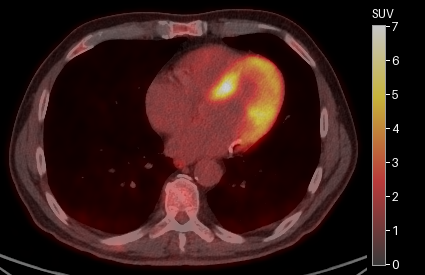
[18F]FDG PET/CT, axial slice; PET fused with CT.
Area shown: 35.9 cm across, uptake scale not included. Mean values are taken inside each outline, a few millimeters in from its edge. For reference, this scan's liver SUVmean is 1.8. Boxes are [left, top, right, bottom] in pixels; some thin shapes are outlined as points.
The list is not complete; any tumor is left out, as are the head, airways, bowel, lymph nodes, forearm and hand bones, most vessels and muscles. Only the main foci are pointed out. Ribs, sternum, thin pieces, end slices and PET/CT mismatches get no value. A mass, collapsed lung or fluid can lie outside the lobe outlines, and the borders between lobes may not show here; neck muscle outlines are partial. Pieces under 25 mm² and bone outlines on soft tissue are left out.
Chest.
Left lower lobe, [208, 149, 313, 232], SUVmean 0.6, well below the liver. Right lower lobe [45, 129, 173, 233]: SUVmean 0.6, well below the liver. Right middle lobe [45, 39, 182, 148]: SUVmean 0.4, well below the liver. Left upper lobe, outline 249,34 275,35 312,69 319,106 319,153 313,170 285,151 257,150 267,140 266,134 276,124 285,104 286,79 282,68 273,59 251,48 231,45 225,39, SUVmean 0.4, well below the liver. Myocardium outline 253,57 267,58 279,67 285,80 285,97 269,131 253,144 238,147 235,141 254,131 273,105 276,84 271,72 262,65 254,65 226,98 206,100 239,65: SUVmean 4.3, well above the liver. The left atrium is at [167, 119, 232, 157], SUVmean 1.5, below the liver. The right atrium is at [143, 75, 193, 132], SUVmean 1.4, below the liver. Left ventricle [203, 65, 275, 140]: SUVmean 2.6, above the liver. Right ventricle, [178, 46, 248, 102], SUVmean 1.7, similar to the liver. Aorta [194, 159, 222, 185]: SUVmean 1.5, below the liver. The left deep back muscles are at [187, 234, 228, 254], SUVmean 0.8. Right deep back muscles, [138, 233, 177, 252], SUVmean 0.8. Sternum at [168, 21, 203, 36]. Vertebrae (parts of two levels) [150, 178, 212, 240] and [178, 233, 184, 246]: SUVmean 1.7. Right ribs: [65, 39, 91, 60] and [39, 93, 47, 122] and [37, 150, 45, 176] and [48, 195, 68, 225] and [106, 227, 145, 244]. The left ribs are at [290, 42, 315, 67] and [320, 111, 327, 139] and [308, 170, 320, 194] and [263, 215, 297, 241] and [217, 228, 244, 242].